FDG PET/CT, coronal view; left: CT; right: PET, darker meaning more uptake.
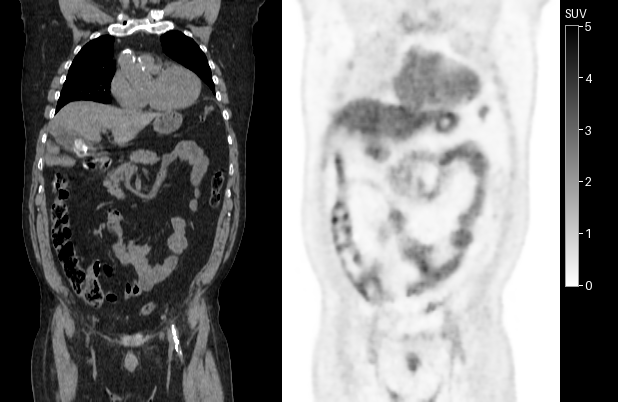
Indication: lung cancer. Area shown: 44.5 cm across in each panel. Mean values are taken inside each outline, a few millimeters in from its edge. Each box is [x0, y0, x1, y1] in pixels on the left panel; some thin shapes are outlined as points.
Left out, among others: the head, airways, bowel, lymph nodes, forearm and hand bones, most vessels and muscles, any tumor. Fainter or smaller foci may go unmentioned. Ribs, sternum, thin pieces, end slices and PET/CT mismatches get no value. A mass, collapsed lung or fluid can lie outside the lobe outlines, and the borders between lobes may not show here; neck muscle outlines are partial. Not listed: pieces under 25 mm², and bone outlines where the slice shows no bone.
The plane lies in the middle of the trunk.
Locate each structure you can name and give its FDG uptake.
| Structure | Location | Uptake |
|---|---|---|
| gallbladder | [54, 132, 76, 150] | SUVmean 0.9, well below the liver |
| liver | [49, 100, 158, 143] and [45, 140, 74, 166] | SUVmean 2.6 |
| right middle lobe | [56, 72, 113, 110] | SUVmean 0.7, well below the liver |
| left upper lobe | outline 174,30 193,40 204,54 210,70 214,94 210,86 195,71 164,52 160,39 165,33 173,32 | SUVmean 0.6, well below the liver |
| right upper lobe | [68, 35, 114, 71] | SUVmean 0.7, well below the liver |
| pancreas | [103, 163, 129, 197] and [129, 149, 158, 164] | SUVmean 1.4, below the liver |
| stomach | [153, 111, 181, 134] | SUVmean 2.1, below the liver |
| myocardium | outline 169,65 178,65 192,72 200,83 200,92 195,103 182,110 154,110 147,103 144,93 151,95 161,105 181,105 193,96 193,81 181,71 170,71 161,82 154,82 155,74 | SUVmean 1.5, below the liver |
| right atrium | [110, 72, 139, 108] | SUVmean 2.2, below the liver |
| left ventricle | [145, 72, 193, 104] | SUVmean 2.1, below the liver |
| right ventricle | [134, 95, 147, 110] | - |
| aorta | [119, 53, 145, 89] | SUVmean 2.2, below the liver |
| left femoral artery | [171, 325, 178, 340] | - |
| left femoral vein | [167, 330, 172, 341] | - |
| portal and splenic vein | [130, 165, 136, 169] and [101, 128, 105, 132] | - |
| main pulmonary artery | [140, 54, 157, 73] | SUVmean 2.3, similar to the liver |
| left iliopsoas | [189, 298, 198, 326] | - |
| right iliopsoas | [65, 318, 72, 333] | - |
| left clavicle | [151, 11, 162, 20] | SUVmean 1.2 |
| right clavicle | [119, 16, 121, 20] | - |
| sternum | [121, 19, 154, 36] | - |
| right ribs | [90, 33, 98, 39] and [74, 46, 79, 53] and [65, 61, 70, 67] and [60, 75, 64, 83] and [55, 91, 59, 99] and [49, 109, 53, 118] and [42, 133, 45, 141] and [38, 160, 41, 169] | - |
| left ribs | [166, 23, 172, 29] and [184, 32, 190, 36] and [200, 46, 206, 52] and [208, 61, 214, 67] and [212, 77, 217, 83] and [216, 93, 220, 99] and [223, 111, 228, 120] and [228, 137, 231, 143] and [229, 165, 232, 175] and [227, 190, 229, 196] | - |